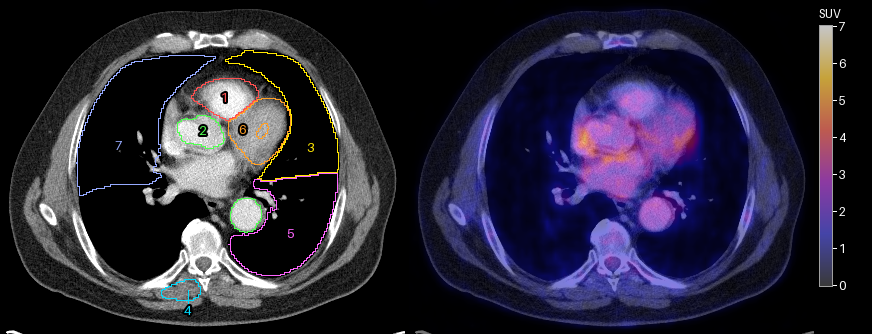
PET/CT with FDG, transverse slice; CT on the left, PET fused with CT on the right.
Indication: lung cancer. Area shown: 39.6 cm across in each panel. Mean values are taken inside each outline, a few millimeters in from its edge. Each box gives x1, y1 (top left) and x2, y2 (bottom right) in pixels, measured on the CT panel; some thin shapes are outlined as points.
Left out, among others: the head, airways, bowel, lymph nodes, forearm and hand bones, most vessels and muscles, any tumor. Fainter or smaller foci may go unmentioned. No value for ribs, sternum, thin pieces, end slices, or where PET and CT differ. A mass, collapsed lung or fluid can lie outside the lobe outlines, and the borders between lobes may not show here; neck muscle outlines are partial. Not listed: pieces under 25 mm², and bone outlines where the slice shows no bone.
The slice passes through the chest.
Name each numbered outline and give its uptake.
1: right ventricle, mean SUV 1.9
2: aorta, mean SUV 2.6
3: upper lobe of the left lung, mean SUV 0.5
4: right paraspinal muscles, mean SUV 1.1
5: lower lobe of the left lung, mean SUV 0.6
6: heart muscle, mean SUV 2.6
7: middle lobe of the right lung, mean SUV 0.6
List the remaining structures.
Lower lobe of the right lung: x1=79 y1=176 x2=207 y2=278; mean SUV 0.6
Left atrium: x1=176 y1=149 x2=241 y2=194; mean SUV 2.7
Right atrium: x1=159 y1=99 x2=181 y2=152; mean SUV 2.5
Left ventricle: x1=257 y1=124 x2=267 y2=137
Left paraspinal muscles: x1=210 y1=278 x2=252 y2=300; mean SUV 1.1
Right scapula: x1=40 y1=204 x2=55 y2=224
Sternum: x1=192 y1=35 x2=227 y2=48
Vertebrae (parts of two levels): x1=182 y1=219 x2=220 y2=249 and outline 204,241 207,249 215,253 216,263 220,269 205,272 210,268 213,259 207,255 199,255 193,259 193,263 200,270 200,274 188,271 190,255 193,254 193,250 196,252 197,247 200,247 and x1=199 y1=278 x2=209 y2=289
Right ribs: outline 84,109 83,126 79,133 75,163 70,174 68,161 70,160 71,141 80,113 and outline 74,213 86,230 87,237 95,250 95,260 104,274 97,269 80,243 74,226 and outline 183,250 187,262 173,278 163,286 144,286 170,270 179,260
Left ribs: x1=321 y1=90 x2=340 y2=134 and outline 342,190 344,190 344,204 340,223 329,246 325,249 330,240 328,229 334,207 and outline 223,250 242,271 275,286 243,282 221,263 220,255